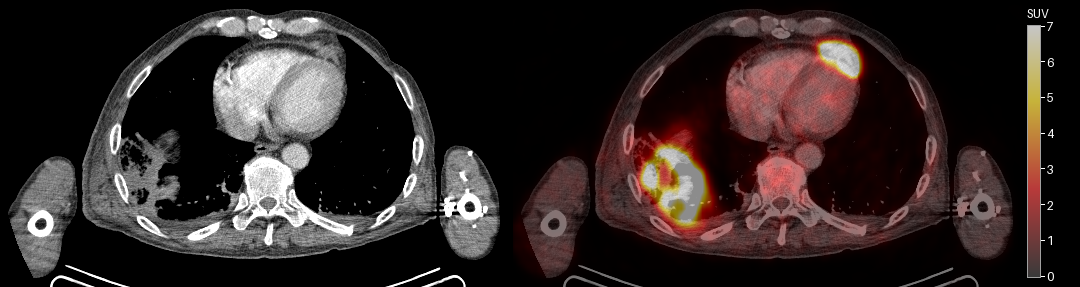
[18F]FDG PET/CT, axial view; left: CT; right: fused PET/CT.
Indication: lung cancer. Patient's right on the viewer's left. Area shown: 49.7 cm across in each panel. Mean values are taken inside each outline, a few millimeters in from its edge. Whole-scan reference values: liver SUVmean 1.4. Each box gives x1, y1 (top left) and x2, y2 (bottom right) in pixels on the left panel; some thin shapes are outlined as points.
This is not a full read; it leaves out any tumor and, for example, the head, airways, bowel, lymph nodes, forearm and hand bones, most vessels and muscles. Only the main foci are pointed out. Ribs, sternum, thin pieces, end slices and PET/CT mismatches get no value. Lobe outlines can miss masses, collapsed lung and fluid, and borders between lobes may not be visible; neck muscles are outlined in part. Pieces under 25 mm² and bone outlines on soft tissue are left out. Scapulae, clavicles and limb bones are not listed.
Chest.
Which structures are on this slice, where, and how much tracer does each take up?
Liver at x1=167 y1=136 x2=171 y2=141. Lower lobe of the left lung, x1=295 y1=102 x2=413 y2=218, mean SUV 0.3, well below the liver. The lower lobe of the right lung is at x1=121 y1=105 x2=254 y2=230 and x1=133 y1=189 x2=148 y2=204 and x1=143 y1=160 x2=151 y2=172, mean SUV 0.4, well below the liver. The middle lobe of the right lung is at x1=121 y1=36 x2=245 y2=139, mean SUV 0.2, well below the liver. Upper lobe of the left lung x1=338 y1=36 x2=402 y2=121: mean SUV 0.3, well below the liver. The heart muscle is at outline 317,56 330,57 339,63 347,79 347,90 344,104 333,123 322,132 303,135 295,130 316,124 331,109 337,95 335,74 328,67 312,67 296,86 280,97 276,112 272,110 271,94 292,68, mean SUV 1.2 away from the focus, similar to the liver. Left atrium at x1=277 y1=116 x2=293 y2=129. Right atrium x1=211 y1=68 x2=265 y2=135: mean SUV 1.2, similar to the liver. Left ventricle, x1=277 y1=67 x2=336 y2=129, mean SUV 1.3, similar to the liver. Right ventricle x1=234 y1=47 x2=316 y2=99: mean SUV 1.2, similar to the liver. Aorta x1=281 y1=144 x2=308 y2=169: mean SUV 0.9, below the liver. IVC: x1=226 y1=122 x2=257 y2=139. The left paraspinal muscles are at x1=274 y1=222 x2=325 y2=244, mean SUV 0.6. Right paraspinal muscles, x1=214 y1=222 x2=263 y2=244, mean SUV 0.6. Vertebrae (parts of two levels), x1=234 y1=157 x2=303 y2=229 and x1=264 y1=225 x2=271 y2=244, mean SUV 1.0. The right ribs are at x1=127 y1=65 x2=151 y2=95 and x1=111 y1=124 x2=120 y2=152 and x1=115 y1=174 x2=126 y2=201 and x1=237 y1=194 x2=248 y2=209 and x1=137 y1=216 x2=163 y2=235 and x1=188 y1=223 x2=219 y2=240. Left ribs at x1=394 y1=74 x2=411 y2=109 and x1=412 y1=136 x2=422 y2=163 and x1=405 y1=174 x2=416 y2=196 and outline 290,190 309,211 335,224 345,227 351,225 349,235 335,232 315,223 309,217 306,218 288,202 and x1=375 y1=207 x2=394 y2=226.
There is a focus of increased uptake at the edge of the heart muscle (peak above the display maximum of SUV 7), at x1=303 y1=39 x2=349 y2=78. An area of increased uptake lies in the chest, right of the midline, next to the lower lobe of the right lung, covering x1=125 y1=145 x2=199 y2=230; peak above the display maximum of SUV 7.